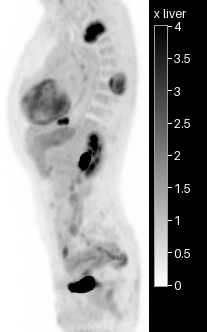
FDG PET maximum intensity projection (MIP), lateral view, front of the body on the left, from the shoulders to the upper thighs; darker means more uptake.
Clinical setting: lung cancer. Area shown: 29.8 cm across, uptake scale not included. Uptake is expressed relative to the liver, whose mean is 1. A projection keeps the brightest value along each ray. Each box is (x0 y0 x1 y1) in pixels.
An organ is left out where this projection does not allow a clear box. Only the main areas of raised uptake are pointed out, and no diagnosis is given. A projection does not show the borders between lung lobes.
From top to bottom:
Heart: (19 69 86 127); up to 3.2 x liver
Stomach with its contents: (24 119 80 180); up to 2.2 x liver
Bladder: (65 269 101 295); peak above the display maximum of 4 x liver
Kidney region: (74 129 106 180); peak above the display maximum of 4 x liver
There is a focus of increased uptake at the level of the chest (peak above the display maximum of 4 x liver), at (81 19 107 44). Focal uptake at the level of the chest, at (56 116 70 126): peak above the display maximum of 4 x liver. A focus of increased uptake lies at the level of the chest, at (108 72 126 95); up to 3.5 x liver.
Further increased uptake at (103 249 126 265) and (62 246 68 257) (highest among them: up to 2.8 x liver) lies outside the named organs, though on this projection it may overlap them.